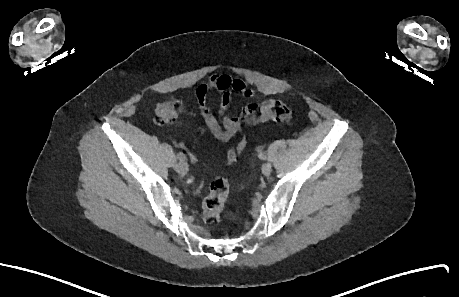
CT, axial slice, soft-tissue window.
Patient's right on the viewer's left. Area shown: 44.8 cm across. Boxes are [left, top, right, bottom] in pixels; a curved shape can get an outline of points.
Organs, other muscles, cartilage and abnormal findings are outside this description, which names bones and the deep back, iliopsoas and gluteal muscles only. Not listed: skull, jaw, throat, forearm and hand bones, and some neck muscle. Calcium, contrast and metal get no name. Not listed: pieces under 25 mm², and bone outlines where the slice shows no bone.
Pelvis.
Labeled structures:
Left ilium: outline 334,120 347,124 344,134 336,141 324,163 299,187 287,220 268,234 266,198 283,175 296,169 330,136
Right ilium: outline 105,123 167,184 170,196 179,207 178,231 168,228 157,216 142,184 120,160 114,144 103,131
Sacrum: outline 262,206 267,218 267,236 258,241 253,253 243,253 242,247 236,246 238,254 235,259 225,259 225,255 219,253 216,262 205,254 189,253 180,229 183,221 202,240 235,240 244,237 256,225
Left gluteus maximus: outline 345,201 355,204 355,211 347,222 279,259 272,262 260,260 259,250 263,246 278,240 303,221
Right gluteus maximus: outline 82,190 178,241 187,252 188,262 184,265 171,262 92,220 80,202
Left gluteus medius: outline 353,141 359,144 359,179 355,188 307,213 294,216 303,193 339,165
Right gluteus medius: outline 86,140 96,144 110,171 145,201 152,213 148,216 134,213 125,206 92,194 82,185 80,146
Left gluteus minimus: outline 345,133 349,135 349,143 338,162 321,177 308,182 308,178 325,163 337,141
Right gluteus minimus: outline 97,133 101,133 108,141 141,189 132,188 109,165 97,146
Left iliopsoas: [266, 121, 329, 174]
Right iliopsoas: [114, 121, 175, 174]